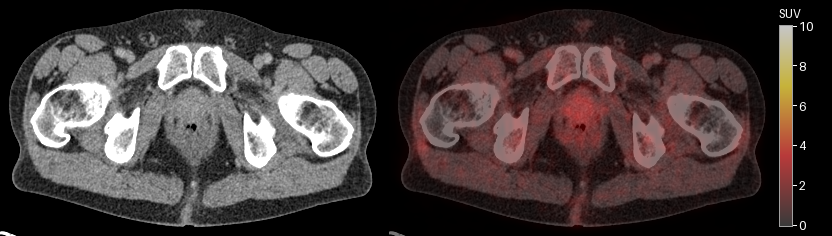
18F-FDG PET/CT, axial slice; left: CT; right: fused PET/CT.
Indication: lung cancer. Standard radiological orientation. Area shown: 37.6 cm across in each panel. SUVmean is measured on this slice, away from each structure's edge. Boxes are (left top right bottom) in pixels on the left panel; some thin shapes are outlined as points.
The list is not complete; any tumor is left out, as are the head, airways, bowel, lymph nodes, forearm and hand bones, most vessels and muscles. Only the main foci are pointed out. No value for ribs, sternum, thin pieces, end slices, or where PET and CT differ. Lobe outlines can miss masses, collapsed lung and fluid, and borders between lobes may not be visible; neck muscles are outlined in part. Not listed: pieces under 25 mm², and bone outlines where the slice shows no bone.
The slice passes through the pelvis.
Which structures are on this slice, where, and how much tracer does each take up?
Left femoral artery: (263 54 272 63). Right femoral artery: (116 49 124 56). The left femoral vein is at (254 55 262 68). The right femoral vein is at (125 50 133 62). Left gluteus maximus, (206 160 347 206), mean SUV 0.8. The right gluteus maximus is at (32 149 176 202), mean SUV 0.9. Left iliopsoas muscle (276 60 312 89): mean SUV 1.0. The right iliopsoas muscle is at (79 54 115 76), mean SUV 1.1. The left ischium is at (243 114 275 166), mean SUV 1.2. Left pubis (194 46 225 91): mean SUV 1.2. The right ischium is at (105 107 139 162), mean SUV 1.3. Right pubis (157 46 192 89): mean SUV 1.3. Left femur (276 91 353 156): mean SUV 0.6. The right femur is at (31 81 112 147), mean SUV 0.6.